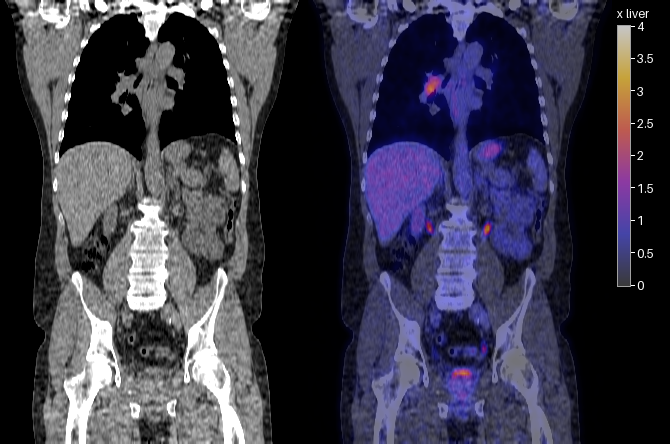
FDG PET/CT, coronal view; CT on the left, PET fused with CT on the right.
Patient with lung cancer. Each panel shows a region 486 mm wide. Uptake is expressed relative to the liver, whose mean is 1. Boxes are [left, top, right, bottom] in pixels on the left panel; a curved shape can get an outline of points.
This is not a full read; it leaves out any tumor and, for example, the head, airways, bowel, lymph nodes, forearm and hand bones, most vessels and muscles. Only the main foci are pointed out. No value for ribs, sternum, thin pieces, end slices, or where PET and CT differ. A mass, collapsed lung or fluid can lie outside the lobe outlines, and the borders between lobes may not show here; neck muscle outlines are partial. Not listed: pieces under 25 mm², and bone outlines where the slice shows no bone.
The plane lies in the middle of the trunk.
The left adrenal gland is at [168, 175, 179, 199], mean uptake 0.6 times the liver's. Right adrenal gland at [127, 175, 133, 190]. The urinary bladder is at [140, 369, 165, 380], peak uptake 2.8 times the liver's mean. Right kidney at [103, 203, 116, 234]. The liver is at [58, 141, 132, 246], here 1.1 times the whole liver's mean. Left lower lobe, [160, 94, 234, 146], mean uptake 0.3 times the liver's. The right lower lobe is at [60, 88, 144, 158], mean uptake 0.3 times the liver's. Left upper lobe [158, 13, 230, 105]: mean uptake 0.3 times the liver's. Right upper lobe [71, 13, 148, 96]: mean uptake 0.2 times the liver's. Pancreas, [174, 163, 206, 187], mean uptake 0.6 times the liver's. The spleen is at [218, 147, 239, 190], mean uptake 0.7 times the liver's. Stomach at [165, 141, 186, 162]. Left atrium: [147, 97, 154, 102]. Aorta, [144, 109, 162, 196] and [157, 44, 174, 71] and [158, 84, 164, 93], mean uptake 0.7 times the liver's. The left iliac vein is at [163, 303, 180, 330], mean uptake 0.7 times the liver's. Pulmonary artery at [168, 69, 182, 80]. Left gluteus medius [223, 288, 248, 365]: mean uptake 0.2 times the liver's. Right gluteus medius [49, 285, 78, 377]: mean uptake 0.3 times the liver's. Left gluteus minimus [213, 313, 234, 365]: mean uptake 0.2 times the liver's. The right gluteus minimus is at [67, 316, 91, 371], mean uptake 0.3 times the liver's. Left iliopsoas [168, 235, 215, 327]: mean uptake 0.2 times the liver's. Right iliopsoas [84, 231, 131, 321]: mean uptake 0.3 times the liver's. Left ilium and acetabulum, outline 218,269 222,269 225,272 227,284 218,306 212,331 216,355 213,355 212,359 201,359 198,365 189,368 189,380 186,381 186,384 184,380 185,356 188,349 189,331 193,325 196,325 203,318 215,299, mean uptake 0.3 times the liver's. Left inferior pubic (ischiopubic) ramus: [166, 400, 176, 415]. Right ilium and acetabulum, outline 73,272 78,272 80,275 83,296 93,315 97,316 98,319 102,319 103,322 108,322 110,325 110,343 119,375 118,387 112,371 108,371 104,365 92,365 86,359 92,337 92,325 86,315 80,294 77,293 73,284, mean uptake 0.4 times the liver's. Right inferior pubic (ischiopubic) ramus: [130, 403, 139, 418]. The sacrum is at [127, 294, 165, 309], mean uptake 0.7 times the liver's. The left clavicle is at [201, 0, 211, 8]. Right clavicle at [95, 0, 106, 12]. The left femur is at [193, 356, 244, 443], mean uptake 0.2 times the liver's. Right femur [64, 363, 111, 443]: mean uptake 0.3 times the liver's. Left humerus [241, 0, 269, 18]: mean uptake 0.1 times the liver's. The right humerus is at [39, 0, 69, 24], mean uptake 0.2 times the liver's. Left scapula: [221, 0, 228, 5]. Right scapula: [56, 16, 69, 27] and [80, 0, 88, 8]. Vertebrae (parts of six levels) [130, 0, 166, 21] and [144, 19, 160, 33] and [137, 206, 162, 227] and [131, 228, 166, 249] and [130, 253, 167, 271] and [128, 275, 165, 293]: mean uptake 0.7 times the liver's. The right ribs are at [120, 0, 129, 8] and [90, 22, 99, 30] and [81, 41, 87, 46] and [73, 56, 79, 65] and [69, 75, 74, 83] and [64, 94, 69, 102] and [62, 113, 66, 121] and [59, 131, 63, 140] and [55, 153, 58, 162] and [53, 178, 56, 190] and [59, 213, 63, 224]. Left ribs: [169, 3, 193, 18] and [209, 28, 217, 37] and [220, 44, 225, 52] and [223, 59, 228, 68] and [228, 78, 233, 87] and [231, 97, 236, 105] and [233, 116, 238, 124] and [236, 131, 240, 143] and [240, 153, 244, 165] and [242, 181, 244, 190].
There is a focus of increased uptake in the chest, right of the midline (peak uptake 2.8 times the liver's mean), at [117, 78, 132, 96].
There is increased uptake outside the named organs at [177, 225, 181, 234] (peak uptake 3.1 times the liver's mean). Uptake is also increased at [119, 222, 123, 230] (peak uptake 2.4 times the liver's mean).